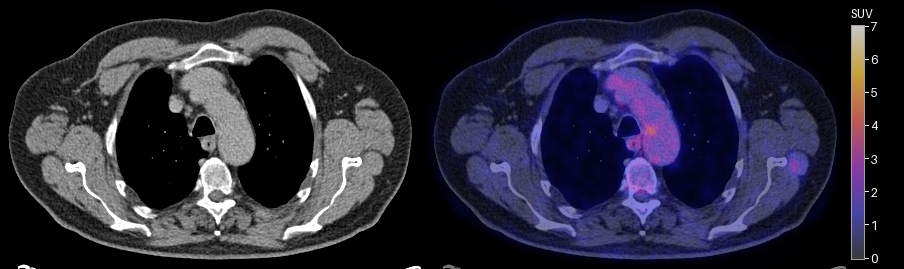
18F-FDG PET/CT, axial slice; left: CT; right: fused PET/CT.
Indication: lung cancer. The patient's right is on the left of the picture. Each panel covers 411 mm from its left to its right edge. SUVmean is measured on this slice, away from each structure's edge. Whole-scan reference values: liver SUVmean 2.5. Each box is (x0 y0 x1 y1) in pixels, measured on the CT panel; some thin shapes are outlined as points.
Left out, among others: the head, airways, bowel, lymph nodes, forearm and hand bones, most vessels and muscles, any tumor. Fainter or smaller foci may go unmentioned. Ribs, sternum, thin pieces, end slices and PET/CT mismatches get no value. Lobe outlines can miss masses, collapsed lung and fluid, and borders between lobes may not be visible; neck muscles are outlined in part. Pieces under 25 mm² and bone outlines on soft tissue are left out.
Chest.
Outlined structures:
Left lower lobe: (249 194 281 205)
Left upper lobe: (231 58 312 202); SUVmean about 0.5, well below the liver
Right upper lobe: (117 71 205 208); SUVmean about 0.5, well below the liver
Aorta: (205 86 255 165); SUVmean about 2.2, similar to the liver
Left deep back muscles: (223 208 252 231); SUVmean about 0.7
Right deep back muscles: (179 209 213 233); SUVmean about 0.6
Left scapula: outline 345,157 358,157 361,163 346,170 343,189 317,219 320,227 316,230 295,231 285,236 288,228 306,224 330,204 342,184 342,161
Right scapula: outline 78,162 84,165 87,187 101,199 109,210 123,220 144,225 149,233 137,227 122,229 112,227 113,218 102,202 86,190 82,175 77,171 70,172 65,168 67,163 75,164
Sternum: (184 43 233 68)
Vertebra: (196 158 235 222); SUVmean about 1.9
Right ribs: (106 120 116 153) and (117 181 124 194) and (196 181 200 190) and (136 206 156 217)
Left ribs: (299 78 315 117) and (311 160 316 176) and (297 188 309 202)